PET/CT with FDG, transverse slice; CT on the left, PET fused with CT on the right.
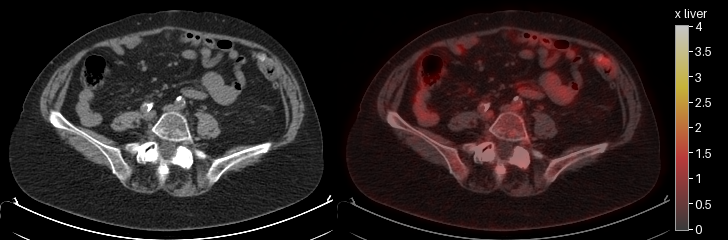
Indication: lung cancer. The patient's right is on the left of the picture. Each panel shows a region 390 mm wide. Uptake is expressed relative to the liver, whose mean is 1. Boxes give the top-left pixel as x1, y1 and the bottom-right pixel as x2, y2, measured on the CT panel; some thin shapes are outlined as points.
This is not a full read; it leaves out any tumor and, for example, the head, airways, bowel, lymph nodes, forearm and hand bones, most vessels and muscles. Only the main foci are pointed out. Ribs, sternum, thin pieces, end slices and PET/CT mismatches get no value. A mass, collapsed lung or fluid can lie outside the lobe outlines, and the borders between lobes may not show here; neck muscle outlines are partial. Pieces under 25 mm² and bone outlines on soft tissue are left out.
Lower abdomen, at the iliac crests.
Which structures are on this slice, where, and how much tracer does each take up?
Anatomy and uptake:
- Left iliac artery: x1=176 y1=97 x2=185 y2=108
- Right iliac artery: x1=141 y1=101 x2=152 y2=112
- Left iliac vein: x1=163 y1=104 x2=179 y2=111
- Right iliac vein: x1=143 y1=111 x2=154 y2=120
- Left deep back muscles: x1=168 y1=170 x2=205 y2=195; mean uptake 0.3 times the liver's
- Right deep back muscles: x1=130 y1=164 x2=157 y2=192; mean uptake 0.2 times the liver's
- Right gluteus medius: outline 59,131 84,139 105,157 108,164 102,165 88,157 62,139 58,135; mean uptake 0.3 times the liver's
- Left psoas: x1=197 y1=113 x2=217 y2=137; mean uptake 0.3 times the liver's
- Right psoas: x1=112 y1=112 x2=140 y2=131; mean uptake 0.3 times the liver's
- Right iliacus: x1=86 y1=131 x2=111 y2=143
- Left ilium: outline 264,144 269,144 265,152 234,163 215,181 207,176 216,160; mean uptake 0.5 times the liver's
- Right ilium: outline 51,112 59,113 71,125 97,141 118,149 127,170 118,177 107,157 95,145 78,134 55,126 50,120; mean uptake 0.6 times the liver's
- Sacrum: x1=126 y1=144 x2=146 y2=154 and x1=197 y1=152 x2=204 y2=157
- Vertebra: x1=152 y1=113 x2=191 y2=141 and x1=144 y1=152 x2=155 y2=161 and x1=172 y1=155 x2=185 y2=167 and x1=158 y1=161 x2=167 y2=172; mean uptake 0.7 times the liver's